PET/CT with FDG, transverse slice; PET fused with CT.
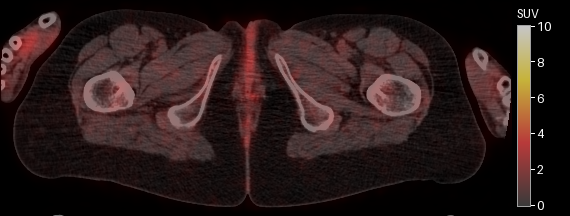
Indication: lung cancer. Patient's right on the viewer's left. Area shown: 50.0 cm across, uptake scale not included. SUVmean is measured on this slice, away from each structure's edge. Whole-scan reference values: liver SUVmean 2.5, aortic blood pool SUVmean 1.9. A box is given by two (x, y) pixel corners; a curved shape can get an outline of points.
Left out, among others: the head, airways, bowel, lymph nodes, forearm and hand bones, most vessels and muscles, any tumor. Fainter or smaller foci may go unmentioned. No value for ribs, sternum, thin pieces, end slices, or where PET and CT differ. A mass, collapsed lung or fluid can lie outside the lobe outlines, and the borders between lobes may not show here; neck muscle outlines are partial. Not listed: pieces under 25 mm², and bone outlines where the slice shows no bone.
Pelvis.
On this slice:
Left gluteus maximus: (289, 122)-(410, 158); SUVmean 0.6
Right gluteus maximus: (83, 117)-(210, 158); SUVmean 0.7
Left iliopsoas: (361, 63)-(379, 76)
Left inferior pubic (ischiopubic) ramus and ischium: outline (275, 54) (282, 57) (291, 78) (304, 93) (331, 109) (333, 119) (327, 128) (314, 132) (304, 127) (297, 100) (281, 75); SUVmean 1.0
Right inferior pubic (ischiopubic) ramus and ischium: outline (217, 56) (220, 56) (220, 62) (199, 119) (190, 127) (175, 127) (167, 111) (200, 92) (212, 60); SUVmean 0.9
Left femur: (367, 74)-(420, 115); SUVmean 0.9
Right femur: (83, 71)-(134, 112); SUVmean 1.1